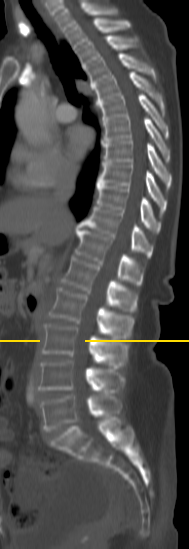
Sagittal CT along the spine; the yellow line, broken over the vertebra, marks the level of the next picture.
Level: L3.
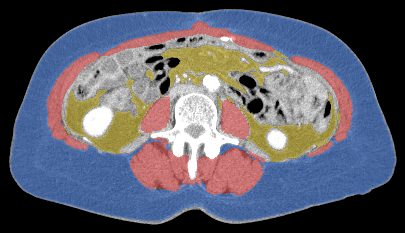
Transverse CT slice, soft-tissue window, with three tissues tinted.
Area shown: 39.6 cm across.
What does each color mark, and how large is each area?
Yellow: visceral fat, 68 cm²
Red: skeletal muscle, 100 cm²
Blue: subcutaneous fat, 291 cm²